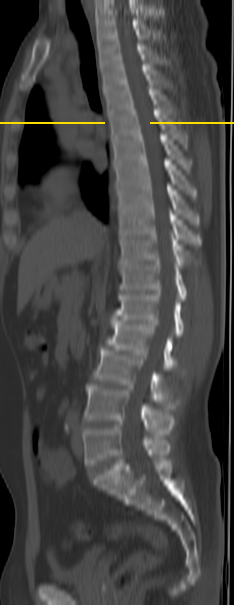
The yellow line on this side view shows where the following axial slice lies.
Level: T6.
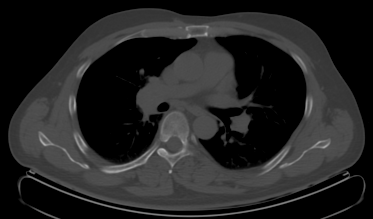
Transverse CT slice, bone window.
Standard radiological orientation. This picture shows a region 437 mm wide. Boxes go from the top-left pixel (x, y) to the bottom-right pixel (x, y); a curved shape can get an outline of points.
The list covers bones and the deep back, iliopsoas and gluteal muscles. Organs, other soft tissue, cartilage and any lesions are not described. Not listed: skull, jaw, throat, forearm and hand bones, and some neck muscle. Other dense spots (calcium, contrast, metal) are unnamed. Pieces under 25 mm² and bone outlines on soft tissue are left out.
T6 vertebra: (157, 112) to (193, 166). Part of T7: (159, 148) to (166, 152). Left 4th rib: (292, 53) to (306, 72). Left 5th rib at (304, 96) to (312, 117). Left 6th rib at (259, 147) to (288, 174) and (191, 135) to (196, 143). Right 3rd rib: (116, 31) to (142, 44). Right 4th rib at (76, 62) to (89, 78). The right 5th rib is at (69, 96) to (75, 115). The right 6th rib is at (74, 133) to (86, 155). The right 7th rib is at outline (155, 144) (158, 144) (155, 150) (141, 164) (114, 173) (102, 170) (106, 167) (131, 162). The sternum is at (185, 25) to (210, 37). Left scapula: outline (326, 139) (329, 139) (330, 141) (326, 147) (311, 148) (298, 160) (289, 165) (280, 167) (281, 165) (298, 158) (305, 150) (318, 141). Right scapula: outline (39, 132) (43, 133) (53, 143) (65, 149) (75, 161) (87, 165) (88, 168) (71, 160) (60, 147) (55, 145) (43, 145) (39, 139). Left deep back muscles at (176, 158) to (211, 183). Right deep back muscles: (140, 158) to (167, 185).